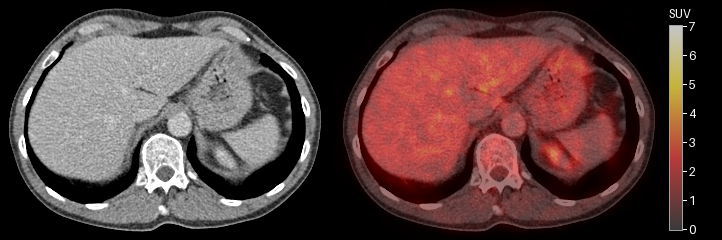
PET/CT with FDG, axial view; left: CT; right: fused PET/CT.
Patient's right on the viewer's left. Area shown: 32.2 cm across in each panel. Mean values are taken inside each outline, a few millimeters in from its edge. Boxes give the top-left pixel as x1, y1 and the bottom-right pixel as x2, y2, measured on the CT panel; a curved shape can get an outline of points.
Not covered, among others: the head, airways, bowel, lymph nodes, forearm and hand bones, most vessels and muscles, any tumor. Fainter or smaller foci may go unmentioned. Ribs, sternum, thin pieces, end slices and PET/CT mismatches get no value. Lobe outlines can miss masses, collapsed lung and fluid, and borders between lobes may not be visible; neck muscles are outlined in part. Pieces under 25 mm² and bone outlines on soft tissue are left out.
Level of the lung bases and upper abdomen.
| Structure | Location | Uptake |
|---|---|---|
| left kidney | x1=213 y1=147 x2=235 y2=168 | - |
| liver | x1=29 y1=35 x2=228 y2=180 | SUVmean about 2.3 |
| left lower lobe | outline 263,55 285,70 296,86 303,114 302,148 289,173 269,190 243,199 224,196 209,185 190,162 187,154 190,141 192,156 197,163 219,178 227,191 235,192 245,186 250,177 284,156 295,131 295,110 287,81 279,71 263,62 | SUVmean about 0.4 |
| right lower lobe | outline 27,146 44,172 73,189 102,189 122,180 132,169 136,150 137,171 131,182 112,196 99,202 78,202 53,190 41,179 and x1=27 y1=89 x2=35 y2=109 and x1=36 y1=69 x2=48 y2=86 | - |
| spleen | x1=224 y1=115 x2=279 y2=165 | SUVmean about 1.5 |
| stomach | x1=189 y1=49 x2=252 y2=129 | SUVmean about 2.1 |
| aorta | x1=167 y1=114 x2=191 y2=136 | SUVmean about 1.6 |
| inferior vena cava | x1=133 y1=107 x2=154 y2=122 | - |
| portal and splenic vein | x1=135 y1=77 x2=140 y2=86 | - |
| left deep back muscles | x1=170 y1=187 x2=231 y2=217 | SUVmean about 0.9 |
| right deep back muscles | x1=107 y1=191 x2=160 y2=219 | SUVmean about 0.9 |
| vertebra | x1=142 y1=134 x2=187 y2=191 | SUVmean about 1.9 |
| right ribs | x1=43 y1=50 x2=57 y2=66 and x1=24 y1=87 x2=31 y2=105 and x1=19 y1=135 x2=26 y2=156 and x1=46 y1=187 x2=63 y2=199 and x1=86 y1=204 x2=106 y2=208 | - |
| left ribs | x1=280 y1=63 x2=296 y2=77 and x1=301 y1=97 x2=309 y2=114 and x1=301 y1=140 x2=308 y2=159 and x1=267 y1=183 x2=283 y2=194 and x1=221 y1=200 x2=240 y2=205 | - |